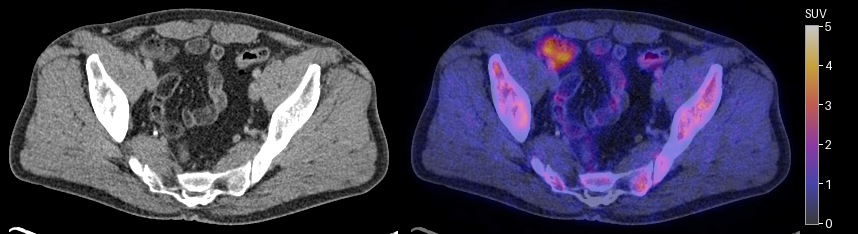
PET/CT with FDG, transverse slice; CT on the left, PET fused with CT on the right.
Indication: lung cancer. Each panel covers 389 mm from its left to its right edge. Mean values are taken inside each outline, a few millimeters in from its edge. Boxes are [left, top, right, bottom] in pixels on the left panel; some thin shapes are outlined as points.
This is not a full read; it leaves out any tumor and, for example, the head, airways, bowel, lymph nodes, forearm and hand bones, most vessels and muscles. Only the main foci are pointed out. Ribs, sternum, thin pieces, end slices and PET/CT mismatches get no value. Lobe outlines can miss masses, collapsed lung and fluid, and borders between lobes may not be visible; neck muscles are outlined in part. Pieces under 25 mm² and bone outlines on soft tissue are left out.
Pelvic level.
[{"structure": "left external iliac artery", "location": "[253, 67, 261, 77]"}, {"structure": "right external iliac artery", "location": "[143, 59, 152, 67]"}, {"structure": "left external iliac vein", "location": "[248, 81, 259, 100]"}, {"structure": "right external iliac vein", "location": "[145, 70, 156, 91]"}, {"structure": "left paraspinal muscles", "location": "[219, 199, 229, 206]"}, {"structure": "left gluteus maximus", "location": "[243, 152, 372, 209]", "uptake": "mean SUV 0.6"}, {"structure": "right gluteus maximus", "location": "outline 34,136 65,150 115,165 146,187 150,203 133,203 84,181 36,171 26,163 25,157 26,148", "uptake": "mean SUV 0.5"}, {"structure": "left gluteus medius", "location": "[288, 79, 367, 160]", "uptake": "mean SUV 0.8"}, {"structure": "right gluteus medius", "location": "[33, 67, 84, 146]", "uptake": "mean SUV 0.9"}, {"structure": "left gluteus minimus", "location": "outline 331,73 341,73 349,80 324,120 300,134 299,128 313,114 324,95 325,81", "uptake": "mean SUV 0.8"}, {"structure": "right gluteus minimus", "location": "outline 66,59 73,59 78,65 82,94 101,124 102,132 82,121 71,106 63,80", "uptake": "mean SUV 0.7"}, {"structure": "left iliopsoas muscle", "location": "[259, 47, 329, 104]", "uptake": "mean SUV 0.9"}, {"structure": "right iliopsoas muscle", "location": "[80, 36, 144, 95]", "uptake": "mean SUV 0.8"}, {"structure": "left iliac bone", "location": "outline 311,64 319,67 318,98 312,114 273,156 261,177 253,181 253,161 267,141 274,110 296,91", "uptake": "mean SUV 1.9"}, {"structure": "right iliac bone", "location": "[86, 55, 129, 141] and [130, 158, 141, 172]", "uptake": "mean SUV 1.9"}, {"structure": "sacrum", "location": "[142, 164, 250, 206]", "uptake": "mean SUV 1.2"}]